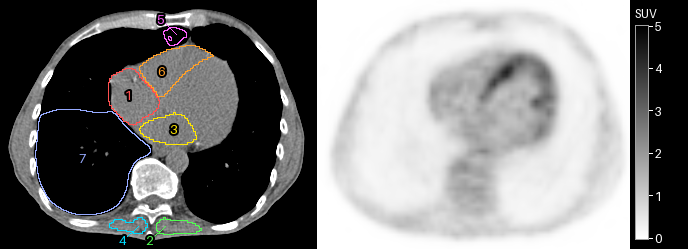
PET/CT with FDG, transverse slice; CT on the left, PET in inverted gray scale on the right.
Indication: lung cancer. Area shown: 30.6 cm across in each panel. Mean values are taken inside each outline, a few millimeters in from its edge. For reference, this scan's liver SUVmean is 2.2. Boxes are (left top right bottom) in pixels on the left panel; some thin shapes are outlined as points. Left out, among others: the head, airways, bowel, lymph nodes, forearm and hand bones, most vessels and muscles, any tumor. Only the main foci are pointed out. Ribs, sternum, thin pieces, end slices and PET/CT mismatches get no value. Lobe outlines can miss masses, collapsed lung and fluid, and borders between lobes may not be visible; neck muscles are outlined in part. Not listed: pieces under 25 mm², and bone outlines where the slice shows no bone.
Chest.
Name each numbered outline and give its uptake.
1: right atrium, SUVmean 1.5, below the liver
2: left deep back muscles, SUVmean 0.9
3: left atrium, SUVmean 1.6, below the liver
4: right deep back muscles, SUVmean 0.8
5: right upper lobe
6: right ventricle, SUVmean 1.8, below the liver
7: right lower lobe, SUVmean 0.3, well below the liver
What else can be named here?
Left lower lobe: (182 98 281 222); SUVmean 0.3, well below the liver
Right middle lobe: (40 30 168 113); SUVmean 0.3, well below the liver
Left upper lobe: (224 29 279 116) and (194 38 207 48); SUVmean 0.2, well below the liver
Myocardium: outline 211,57 222,58 235,72 238,111 232,128 221,141 200,145 197,140 215,132 228,113 229,85 225,72 219,65 209,65 192,87 170,94 169,91 186,72; SUVmean 2.5, similar to the liver
Left ventricle: (166 66 228 137); SUVmean 1.6, below the liver
Aorta: (166 148 188 171); SUVmean 1.3, below the liver
Sternum: (152 14 191 26)
Vertebra: (133 158 176 199) and (131 206 172 222); SUVmean 1.7
Right ribs: (71 25 99 45) and (42 71 51 87) and (32 105 39 119) and (29 131 36 147) and (31 158 35 174) and (39 189 51 210) and (71 220 96 225)
Left ribs: (256 43 273 62) and (280 91 287 105) and (280 120 285 133) and (276 145 282 159) and (270 169 275 187) and (251 197 264 214) and (213 222 236 230)